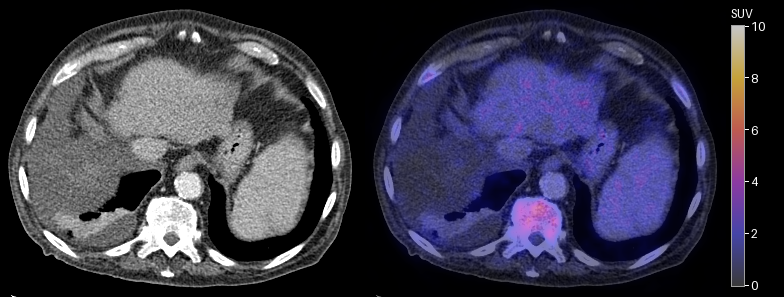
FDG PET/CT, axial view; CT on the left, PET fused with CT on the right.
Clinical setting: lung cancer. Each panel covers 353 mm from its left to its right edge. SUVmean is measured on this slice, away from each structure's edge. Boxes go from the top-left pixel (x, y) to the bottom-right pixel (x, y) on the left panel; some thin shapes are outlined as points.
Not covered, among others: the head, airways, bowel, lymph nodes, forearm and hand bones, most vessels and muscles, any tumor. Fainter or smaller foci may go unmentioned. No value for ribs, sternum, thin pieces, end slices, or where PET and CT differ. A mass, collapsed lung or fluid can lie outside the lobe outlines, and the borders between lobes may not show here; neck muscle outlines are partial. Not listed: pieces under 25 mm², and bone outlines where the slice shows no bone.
Lower chest and upper abdomen.
Outlined structures:
- Liver: (106, 60) to (230, 143)
- Left lower lobe: outline (303, 98) (312, 103) (324, 127) (330, 158) (330, 186) (318, 220) (301, 242) (275, 256) (253, 260) (228, 256) (209, 236) (208, 212) (213, 197) (209, 177) (224, 190) (225, 223) (234, 237) (259, 241) (295, 229) (310, 199) (316, 168) (316, 133) (311, 125) (310, 109)
- Right lower lobe: outline (146, 170) (156, 170) (158, 180) (132, 210) (118, 206) (113, 210) (98, 210) (95, 212) (99, 213) (98, 216) (89, 219) (79, 217) (82, 212) (96, 209) (115, 197) (123, 177)
- Spleen: (233, 140) to (304, 237)
- Stomach: (216, 123) to (250, 176)
- Aorta: (174, 172) to (202, 199); SUVmean 1.6
- Inferior vena cava: (131, 137) to (165, 162); SUVmean 1.5
- Left deep back muscles: (174, 257) to (221, 276); SUVmean 0.7
- Right deep back muscles: (120, 255) to (164, 271); SUVmean 0.8
- Vertebrae (parts of two levels): (139, 198) to (199, 262) and (162, 269) to (173, 276); SUVmean 3.6
- Right ribs: (52, 66) to (76, 85) and (26, 120) to (35, 142) and (20, 167) to (28, 199) and (108, 230) to (146, 255) and (45, 232) to (78, 257)
- Left ribs: (308, 84) to (324, 108) and (331, 143) to (339, 166) and (322, 193) to (335, 219) and (195, 233) to (200, 240) and (263, 246) to (301, 268) and (208, 249) to (233, 263)